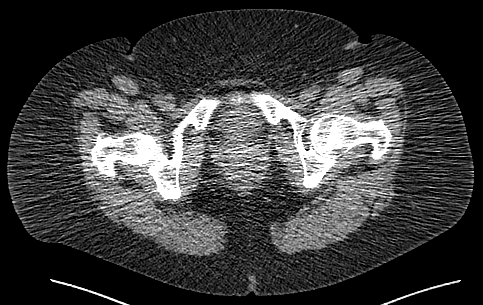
CT, axial slice, soft-tissue window.
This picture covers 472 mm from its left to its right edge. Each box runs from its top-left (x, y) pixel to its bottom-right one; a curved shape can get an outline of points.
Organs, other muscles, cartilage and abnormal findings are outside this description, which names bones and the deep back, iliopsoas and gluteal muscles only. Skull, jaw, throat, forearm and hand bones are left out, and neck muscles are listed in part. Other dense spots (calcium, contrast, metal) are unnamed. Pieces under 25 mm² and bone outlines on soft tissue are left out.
Pelvis.
Left acetabulum, superior pubic ramus and ischium at outline (253, 92) (266, 92) (294, 112) (305, 122) (300, 133) (301, 142) (333, 156) (333, 164) (315, 187) (303, 186) (303, 166) (291, 122) (282, 117) (272, 124) (260, 107) (246, 101) (239, 103) (239, 95). Right acetabulum, superior pubic ramus and ischium at outline (215, 96) (227, 97) (231, 102) (219, 107) (204, 128) (197, 129) (190, 123) (184, 126) (180, 132) (182, 156) (177, 177) (180, 195) (177, 199) (165, 199) (155, 191) (149, 169) (162, 159) (173, 157) (177, 128) (202, 98). The left femur is at (310, 114) to (390, 160). Right femur at (91, 133) to (163, 177). Left gluteus maximus: (275, 163) to (393, 251). Right gluteus maximus: (91, 182) to (222, 253). The left iliopsoas is at (321, 86) to (356, 113). The right iliopsoas is at (127, 102) to (154, 127).